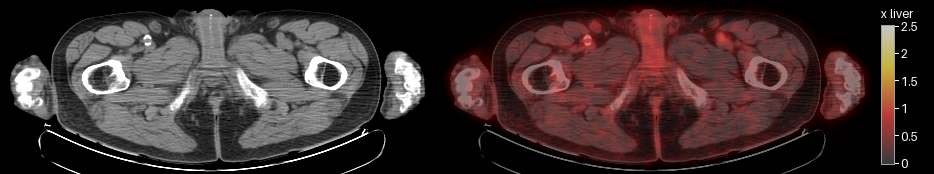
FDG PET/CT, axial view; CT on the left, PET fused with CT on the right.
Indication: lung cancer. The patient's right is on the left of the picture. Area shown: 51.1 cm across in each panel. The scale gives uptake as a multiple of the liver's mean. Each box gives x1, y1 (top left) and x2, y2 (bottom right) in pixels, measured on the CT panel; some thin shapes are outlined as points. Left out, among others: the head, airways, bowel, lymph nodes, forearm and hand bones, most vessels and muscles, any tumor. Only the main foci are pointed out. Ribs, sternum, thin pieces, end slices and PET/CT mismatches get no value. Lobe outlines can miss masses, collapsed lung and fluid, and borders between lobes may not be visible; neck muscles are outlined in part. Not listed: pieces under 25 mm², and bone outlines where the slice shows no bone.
Pelvis.
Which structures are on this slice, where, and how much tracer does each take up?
Outlined structures:
- Left gluteus maximus: x1=242 y1=100 x2=340 y2=147; about 0.3 x liver
- Right gluteus maximus: x1=89 y1=103 x2=193 y2=150; about 0.3 x liver
- Left iliopsoas muscle: x1=299 y1=50 x2=311 y2=60
- Right iliopsoas muscle: x1=119 y1=55 x2=130 y2=66
- Left ischiopubic ramus and ischium: x1=235 y1=69 x2=267 y2=106; about 0.4 x liver
- Right ischiopubic ramus and ischium: x1=170 y1=86 x2=189 y2=110
- Left femur: x1=305 y1=56 x2=347 y2=90; about 0.3 x liver
- Right femur: x1=81 y1=60 x2=128 y2=94; about 0.3 x liver